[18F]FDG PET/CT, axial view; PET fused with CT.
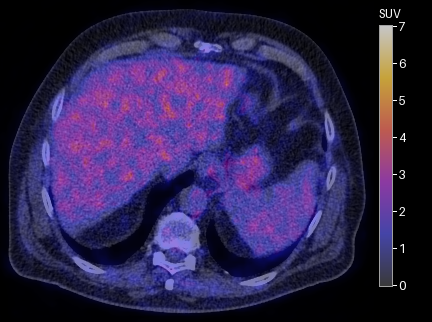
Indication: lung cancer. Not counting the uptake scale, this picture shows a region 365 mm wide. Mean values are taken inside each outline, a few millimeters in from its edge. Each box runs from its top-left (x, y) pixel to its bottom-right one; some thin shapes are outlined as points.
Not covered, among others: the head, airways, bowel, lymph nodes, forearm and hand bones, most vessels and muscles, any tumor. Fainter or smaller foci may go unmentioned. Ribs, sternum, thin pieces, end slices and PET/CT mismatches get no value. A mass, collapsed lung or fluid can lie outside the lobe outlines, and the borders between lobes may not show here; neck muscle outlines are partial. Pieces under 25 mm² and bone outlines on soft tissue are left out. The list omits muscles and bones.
Lower chest and upper abdomen.
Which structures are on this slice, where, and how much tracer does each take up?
Liver, (52, 57) to (246, 233), SUVmean 2.3. Left lower lobe, outline (210, 224) (219, 243) (233, 256) (244, 259) (262, 259) (294, 246) (282, 261) (269, 269) (249, 275) (232, 275) (210, 252) (207, 241), SUVmean 0.5. Right lower lobe, outline (186, 173) (191, 174) (188, 184) (169, 197) (142, 244) (120, 263) (96, 263) (70, 246) (66, 236) (87, 250) (109, 248) (128, 239) (143, 224) (150, 194), SUVmean 0.3. Spleen, (224, 160) to (317, 253), SUVmean 1.8. The stomach is at (226, 147) to (271, 190) and (246, 94) to (257, 110), SUVmean 2.4. The aorta is at (180, 185) to (206, 213), SUVmean 1.5. Inferior vena cava: (160, 162) to (177, 173).